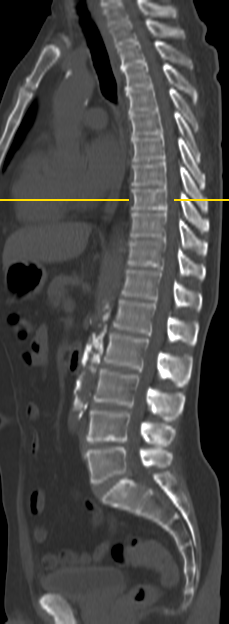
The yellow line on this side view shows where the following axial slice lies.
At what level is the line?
The line runs through the body of T9.
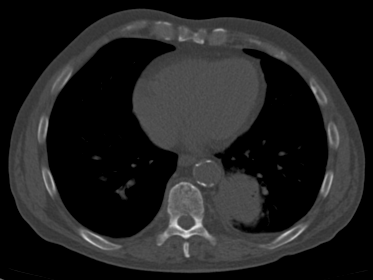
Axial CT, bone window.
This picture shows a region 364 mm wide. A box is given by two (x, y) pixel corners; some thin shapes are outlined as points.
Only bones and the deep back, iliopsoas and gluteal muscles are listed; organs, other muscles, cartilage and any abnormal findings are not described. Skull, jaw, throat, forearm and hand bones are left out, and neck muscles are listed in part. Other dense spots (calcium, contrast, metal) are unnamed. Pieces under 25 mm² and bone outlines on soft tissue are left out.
Part of T8: (184, 242)-(188, 256). T9 vertebra at (156, 181)-(215, 245). Left 5th rib at (276, 51)-(285, 59). The left 6th rib is at (310, 80)-(326, 105). Left 7th rib at (329, 123)-(339, 148). Left 8th rib: (321, 172)-(332, 197). Left 9th rib: outline (300, 225) (305, 227) (289, 241) (274, 248) (259, 247) (259, 245) (271, 243) (284, 232). Right 6th rib: (52, 68)-(71, 91). Right 7th rib at (38, 117)-(48, 142). Right 8th rib at (42, 169)-(55, 197). Right 9th rib: outline (81, 229) (98, 235) (113, 245) (122, 247) (109, 248) (108, 250) (98, 247) (82, 236). The sternum is at (176, 27)-(205, 43). Left deep back muscles: (192, 238)-(242, 257). The right deep back muscles are at (135, 238)-(182, 259).